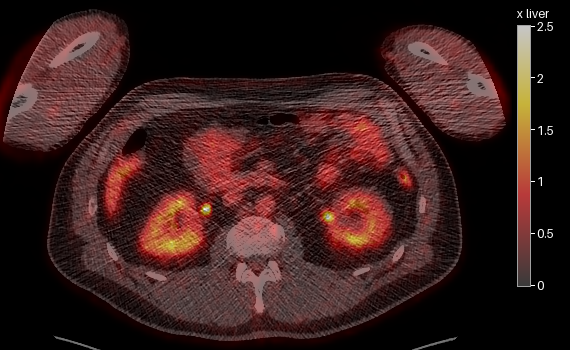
[18F]FDG PET/CT, transverse slice; PET fused with CT.
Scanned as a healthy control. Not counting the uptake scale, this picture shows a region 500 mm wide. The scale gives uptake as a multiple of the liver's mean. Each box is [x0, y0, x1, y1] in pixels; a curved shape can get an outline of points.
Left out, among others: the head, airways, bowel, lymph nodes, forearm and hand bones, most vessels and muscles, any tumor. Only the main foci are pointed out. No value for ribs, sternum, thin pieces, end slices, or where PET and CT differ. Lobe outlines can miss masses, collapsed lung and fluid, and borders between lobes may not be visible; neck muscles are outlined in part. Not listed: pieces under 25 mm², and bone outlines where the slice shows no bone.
Abdomen.
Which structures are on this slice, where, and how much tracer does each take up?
| Structure | Location | Uptake |
|---|---|---|
| left kidney | [327, 186, 392, 245] | mean uptake 0.9 times the liver's |
| right kidney | [140, 193, 203, 258] | mean uptake 1.2 times the liver's |
| liver | [104, 165, 123, 215] | mean uptake on this slice 1.0 times the whole liver's mean |
| aorta | [255, 194, 275, 215] | mean uptake 0.7 times the liver's |
| inferior vena cava | [222, 194, 240, 205] | - |
| left deep back muscles | [266, 272, 354, 319] | mean uptake 0.2 times the liver's |
| right deep back muscles | [157, 278, 251, 322] | mean uptake 0.2 times the liver's |
| left psoas | [281, 218, 300, 260] | mean uptake 0.1 times the liver's |
| right psoas | [211, 231, 225, 268] | mean uptake 0.2 times the liver's |
| vertebrae (parts of two levels) | [228, 217, 283, 256] and [269, 261, 280, 279] and [235, 263, 245, 279] and outline 264,269 270,269 274,280 263,281 260,291 262,310 258,311 255,308 257,294 254,283 251,280 243,282 241,278 244,271 253,272 257,278 | mean uptake 0.5 times the liver's |
| right ribs | [89, 198, 96, 214] and [107, 243, 116, 259] and [147, 272, 165, 279] | - |
| left ribs | [420, 197, 425, 211] and [392, 246, 402, 260] and [354, 268, 368, 274] | - |
Increased uptake in or close to the left kidney lies at [325, 213, 330, 219]; peak above 2.5 times the liver's mean, the top of the scale. On PET there is increased uptake at [203, 207, 209, 211], in or next to the right kidney (peak above 2.5 times the liver's mean, the top of the scale).